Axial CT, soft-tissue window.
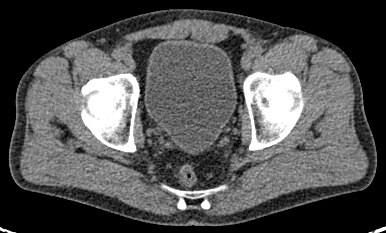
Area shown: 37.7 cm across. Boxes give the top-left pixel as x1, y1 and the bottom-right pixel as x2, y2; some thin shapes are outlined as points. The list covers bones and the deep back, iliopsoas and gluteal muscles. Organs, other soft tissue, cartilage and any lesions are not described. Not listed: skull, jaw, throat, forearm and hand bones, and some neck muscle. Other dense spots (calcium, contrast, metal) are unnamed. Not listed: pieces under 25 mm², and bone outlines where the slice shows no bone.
Pelvis.
| Structure | Location |
|---|---|
| left ilium and acetabulum | x1=244 y1=72 x2=303 y2=149 |
| right ilium and acetabulum | x1=82 y1=73 x2=138 y2=151 |
| sacrum | outline 162,186 182,192 198,192 217,189 221,186 225,188 206,196 208,208 202,206 204,199 201,197 184,197 185,208 179,208 179,196 |
| right femur | x1=92 y1=98 x2=107 y2=114 |
| left gluteus maximus | x1=215 y1=138 x2=362 y2=211 |
| right gluteus maximus | x1=25 y1=146 x2=169 y2=212 |
| left gluteus medius | x1=303 y1=73 x2=352 y2=149 |
| right gluteus medius | x1=25 y1=81 x2=64 y2=151 |
| left gluteus minimus | outline 313,70 320,70 322,108 305,134 290,140 296,124 309,106 |
| right gluteus minimus | x1=58 y1=95 x2=94 y2=140 |
| left iliopsoas | x1=255 y1=41 x2=306 y2=71 |
| right iliopsoas | x1=75 y1=47 x2=121 y2=74 |